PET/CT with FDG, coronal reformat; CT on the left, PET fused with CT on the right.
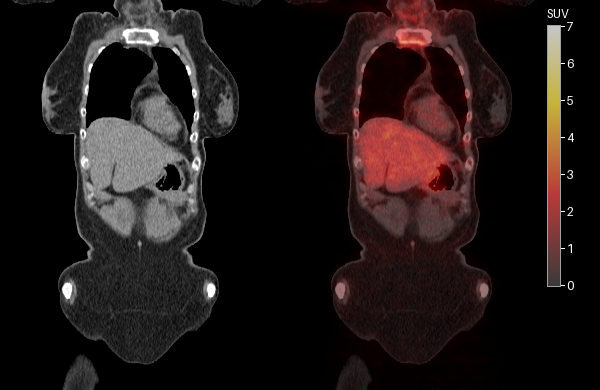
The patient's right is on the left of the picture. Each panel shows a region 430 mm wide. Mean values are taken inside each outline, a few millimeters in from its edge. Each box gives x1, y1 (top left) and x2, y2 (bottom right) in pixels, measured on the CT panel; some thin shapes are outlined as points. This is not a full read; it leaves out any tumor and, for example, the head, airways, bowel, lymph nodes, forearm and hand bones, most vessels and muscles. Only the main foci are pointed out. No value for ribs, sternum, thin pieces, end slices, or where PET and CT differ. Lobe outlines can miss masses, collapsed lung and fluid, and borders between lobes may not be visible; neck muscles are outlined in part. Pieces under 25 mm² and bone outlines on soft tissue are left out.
The plane lies in the front part of the trunk.
[{"structure": "liver", "location": "x1=86 y1=118 x2=181 y2=190", "uptake": "SUVmean 2.3"}, {"structure": "right middle lobe", "location": "x1=86 y1=86 x2=133 y2=123", "uptake": "SUVmean 0.4, well below the liver"}, {"structure": "left upper lobe", "location": "x1=152 y1=49 x2=193 y2=128", "uptake": "SUVmean 0.3, well below the liver"}, {"structure": "right upper lobe", "location": "x1=90 y1=43 x2=151 y2=89", "uptake": "SUVmean 0.3, well below the liver"}, {"structure": "stomach", "location": "x1=148 y1=161 x2=183 y2=192", "uptake": "SUVmean 1.3, below the liver"}, {"structure": "right ventricle", "location": "x1=140 y1=96 x2=178 y2=138", "uptake": "SUVmean 1.2, below the liver"}, {"structure": "left ilium", "location": "x1=207 y1=283 x2=214 y2=295"}, {"structure": "right ilium", "location": "x1=62 y1=283 x2=71 y2=297"}, {"structure": "sternum", "location": "x1=124 y1=28 x2=156 y2=44"}, {"structure": "right ribs", "location": "x1=98 y1=47 x2=104 y2=53 and x1=89 y1=64 x2=92 y2=72 and x1=85 y1=86 x2=88 y2=95 and x1=81 y1=109 x2=85 y2=115 and x1=81 y1=129 x2=85 y2=138 and x1=81 y1=156 x2=86 y2=164"}, {"structure": "left ribs", "location": "x1=173 y1=49 x2=178 y2=53 and x1=185 y1=66 x2=189 y2=74 and x1=191 y1=90 x2=195 y2=96 and x1=193 y1=112 x2=197 y2=121 and x1=189 y1=133 x2=196 y2=140 and x1=192 y1=157 x2=198 y2=168"}]